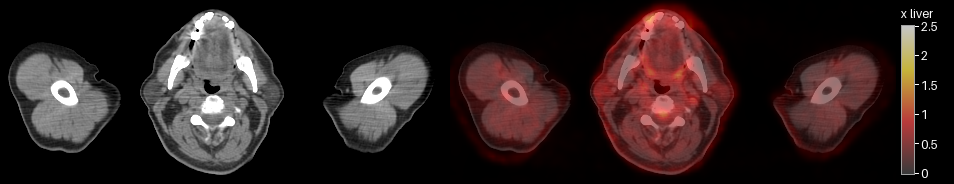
18F-FDG PET/CT, axial slice; left: CT; right: fused PET/CT.
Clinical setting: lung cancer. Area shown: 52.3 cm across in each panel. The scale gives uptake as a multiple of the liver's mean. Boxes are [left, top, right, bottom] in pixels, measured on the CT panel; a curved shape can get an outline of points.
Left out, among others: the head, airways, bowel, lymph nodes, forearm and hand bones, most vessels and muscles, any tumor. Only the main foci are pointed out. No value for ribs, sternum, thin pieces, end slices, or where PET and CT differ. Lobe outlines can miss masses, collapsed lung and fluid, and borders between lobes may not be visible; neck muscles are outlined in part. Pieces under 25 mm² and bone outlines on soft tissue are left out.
Level of the upper cervical spine.
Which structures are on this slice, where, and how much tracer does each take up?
| Structure | Location | Uptake |
|---|---|---|
| left humerus | [362, 76, 391, 102] | mean uptake 0.3 times the liver's |
| right humerus | [51, 79, 76, 104] | mean uptake 0.4 times the liver's |
| cervical vertebrae (parts of two levels) | [204, 96, 222, 112] and [191, 115, 200, 124] and [220, 118, 233, 127] and [197, 120, 206, 127] | - |